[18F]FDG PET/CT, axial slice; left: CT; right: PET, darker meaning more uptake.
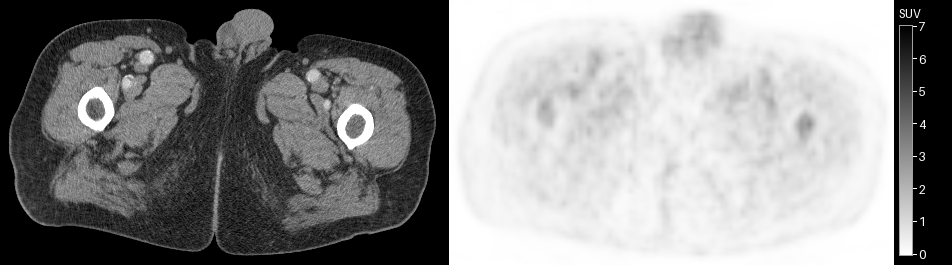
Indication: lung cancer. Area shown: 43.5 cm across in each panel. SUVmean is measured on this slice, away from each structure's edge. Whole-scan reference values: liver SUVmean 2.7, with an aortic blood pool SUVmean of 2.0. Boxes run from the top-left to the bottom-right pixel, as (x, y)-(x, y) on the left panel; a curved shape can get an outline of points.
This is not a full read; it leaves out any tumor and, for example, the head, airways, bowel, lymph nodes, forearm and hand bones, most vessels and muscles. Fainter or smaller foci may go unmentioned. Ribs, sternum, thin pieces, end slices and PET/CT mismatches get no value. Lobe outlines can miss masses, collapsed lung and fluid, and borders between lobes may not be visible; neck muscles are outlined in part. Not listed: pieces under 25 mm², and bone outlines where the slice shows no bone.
Level of the upper thighs, below the pelvic bones.
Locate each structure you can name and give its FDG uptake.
On this slice:
- Left gluteus maximus: (299, 173)-(373, 222); SUVmean about 0.6
- Right gluteus maximus: (62, 157)-(139, 213); SUVmean about 0.7
- Left femur: (337, 104)-(373, 148); SUVmean about 1.6
- Right femur: (77, 87)-(113, 130); SUVmean about 1.4